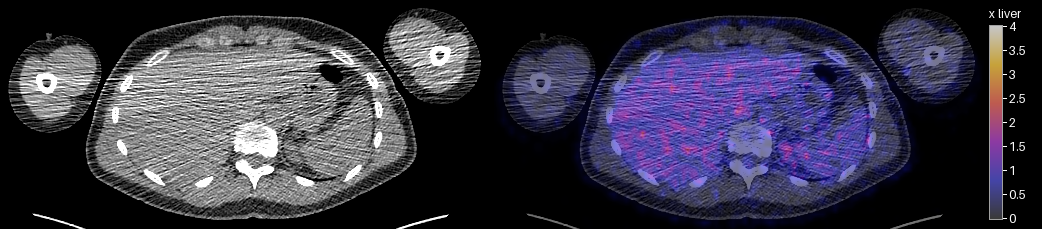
FDG PET/CT, axial slice; CT on the left, PET fused with CT on the right.
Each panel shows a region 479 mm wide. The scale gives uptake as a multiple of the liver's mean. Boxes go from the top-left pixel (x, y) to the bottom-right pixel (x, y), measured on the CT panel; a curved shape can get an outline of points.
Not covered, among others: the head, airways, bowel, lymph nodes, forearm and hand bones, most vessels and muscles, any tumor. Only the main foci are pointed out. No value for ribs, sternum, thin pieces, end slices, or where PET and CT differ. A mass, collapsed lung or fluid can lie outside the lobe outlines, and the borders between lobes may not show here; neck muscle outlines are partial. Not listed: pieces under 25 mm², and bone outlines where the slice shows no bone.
The slice passes through the abdomen.
Liver (120, 48) to (320, 177): here 1.0 times the whole liver's mean. The spleen is at (300, 97) to (372, 176), mean uptake 0.8 times the liver's. Stomach, (286, 76) to (337, 131), mean uptake 0.6 times the liver's. Aorta, (264, 109) to (286, 127), mean uptake 0.7 times the liver's. Left deep back muscles (259, 175) to (316, 203): mean uptake 0.3 times the liver's. Right deep back muscles, (194, 174) to (250, 202), mean uptake 0.2 times the liver's. Left humerus, (429, 45) to (450, 65), mean uptake 0.3 times the liver's. Right humerus (36, 73) to (56, 93): mean uptake 0.3 times the liver's. Vertebra at (234, 129) to (276, 156) and (236, 163) to (272, 186). The right ribs are at (146, 50) to (167, 65) and (120, 77) to (131, 91) and (112, 107) to (118, 122) and (117, 141) to (125, 154) and (145, 170) to (164, 185) and (196, 177) to (212, 186). The left ribs are at (331, 50) to (353, 63) and (366, 73) to (376, 88) and (376, 103) to (381, 117) and (374, 132) to (381, 146) and (345, 166) to (359, 180) and (296, 177) to (312, 185).